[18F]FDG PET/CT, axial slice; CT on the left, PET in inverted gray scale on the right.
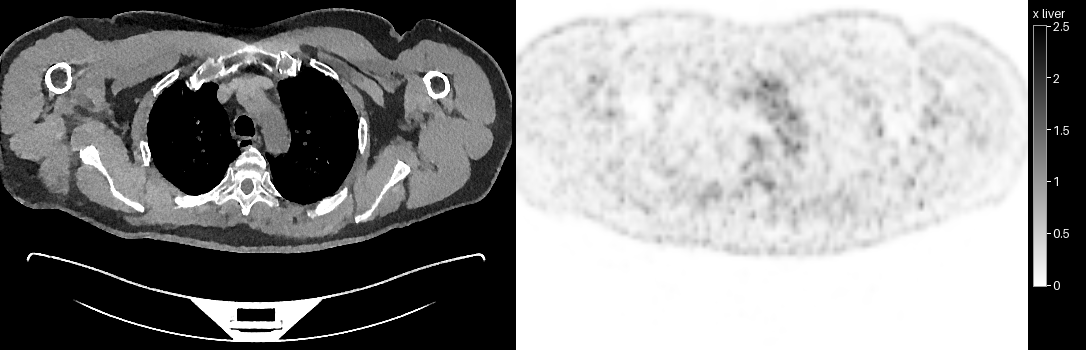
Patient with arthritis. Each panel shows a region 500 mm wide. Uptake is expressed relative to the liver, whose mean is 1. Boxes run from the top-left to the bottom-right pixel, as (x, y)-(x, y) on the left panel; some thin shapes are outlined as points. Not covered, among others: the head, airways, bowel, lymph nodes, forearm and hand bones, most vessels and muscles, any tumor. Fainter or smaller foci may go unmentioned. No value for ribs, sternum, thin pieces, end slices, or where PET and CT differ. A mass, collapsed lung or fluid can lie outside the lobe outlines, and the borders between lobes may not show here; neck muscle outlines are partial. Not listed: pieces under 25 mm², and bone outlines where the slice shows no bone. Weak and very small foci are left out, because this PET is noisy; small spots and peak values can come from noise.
The slice passes through the chest.
| Structure | Location | Uptake |
|---|---|---|
| lower lobe of the left lung | (275, 182)-(312, 204) | - |
| upper lobe of the left lung | (270, 67)-(358, 201) | about 0.3 x liver |
| upper lobe of the right lung | (146, 78)-(238, 195) | about 0.2 x liver |
| aorta | (242, 90)-(289, 155) | about 0.8 x liver |
| left paraspinal muscles | (251, 203)-(283, 225) | about 0.4 x liver |
| right paraspinal muscles | (208, 200)-(240, 221) | about 0.3 x liver |
| left humerus | (424, 70)-(450, 97) | about 0.1 x liver |
| right humerus | (44, 62)-(71, 92) | about 0.2 x liver |
| left scapula | outline (399, 162) (407, 165) (409, 173) (383, 194) (366, 219) (358, 221) (356, 219) (358, 216) (367, 213) (373, 207) (390, 183) | - |
| right scapula | outline (87, 147) (94, 147) (97, 151) (115, 192) (127, 201) (139, 204) (142, 210) (133, 209) (113, 196) (103, 173) (81, 161) (81, 151) | about 0.3 x liver |
| sternum | (219, 44)-(279, 73) | - |
| vertebrae (parts of two levels) | (238, 148)-(264, 164) and (216, 167)-(277, 213) | about 0.5 x liver |
| right ribs | (188, 59)-(223, 88) and (154, 68)-(179, 91) and (140, 140)-(148, 165) and outline (229, 169) (232, 170) (230, 182) (213, 199) (187, 207) (174, 201) (174, 197) (208, 193) (224, 179) | - |
| left ribs | (279, 52)-(299, 76) and (309, 59)-(336, 76) and (358, 114)-(367, 151) and (263, 173)-(280, 196) and outline (345, 188) (348, 188) (344, 198) (331, 210) (320, 215) (314, 215) (323, 202) (329, 197) (339, 194) | - |